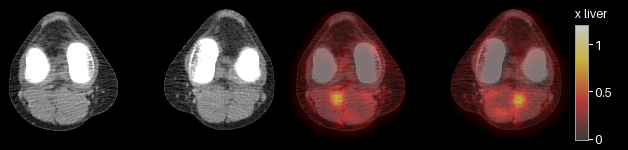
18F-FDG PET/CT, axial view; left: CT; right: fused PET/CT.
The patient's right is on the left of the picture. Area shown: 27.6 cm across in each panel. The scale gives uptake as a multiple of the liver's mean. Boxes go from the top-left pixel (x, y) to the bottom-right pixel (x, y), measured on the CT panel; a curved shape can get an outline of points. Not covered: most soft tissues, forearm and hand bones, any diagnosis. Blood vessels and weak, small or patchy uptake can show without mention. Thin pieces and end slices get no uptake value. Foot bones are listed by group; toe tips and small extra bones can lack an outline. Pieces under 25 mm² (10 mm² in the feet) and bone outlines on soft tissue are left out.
Level of the knees.
Left femur (188, 38) to (219, 84) and (233, 46) to (260, 83): mean uptake 0.1 times the liver's. Right femur, (66, 41) to (93, 85) and (25, 46) to (50, 83), mean uptake 0.1 times the liver's.